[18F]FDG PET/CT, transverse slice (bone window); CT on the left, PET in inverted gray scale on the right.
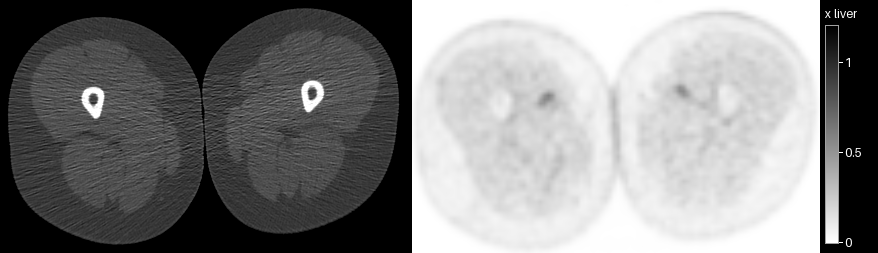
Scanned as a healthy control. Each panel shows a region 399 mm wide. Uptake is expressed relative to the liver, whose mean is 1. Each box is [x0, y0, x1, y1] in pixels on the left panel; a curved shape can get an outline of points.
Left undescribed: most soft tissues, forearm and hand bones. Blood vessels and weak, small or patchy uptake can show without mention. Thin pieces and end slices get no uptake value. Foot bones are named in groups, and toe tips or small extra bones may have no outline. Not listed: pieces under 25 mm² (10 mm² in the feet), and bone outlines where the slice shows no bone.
The slice passes through the thighs.
The left femur is at [300, 79, 324, 112], mean uptake 0.1 times the liver's. The right femur is at [80, 86, 105, 119], mean uptake 0.1 times the liver's.